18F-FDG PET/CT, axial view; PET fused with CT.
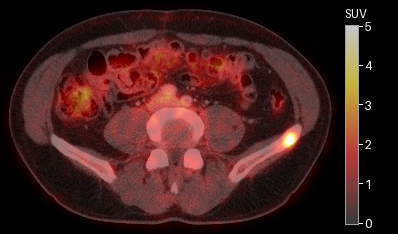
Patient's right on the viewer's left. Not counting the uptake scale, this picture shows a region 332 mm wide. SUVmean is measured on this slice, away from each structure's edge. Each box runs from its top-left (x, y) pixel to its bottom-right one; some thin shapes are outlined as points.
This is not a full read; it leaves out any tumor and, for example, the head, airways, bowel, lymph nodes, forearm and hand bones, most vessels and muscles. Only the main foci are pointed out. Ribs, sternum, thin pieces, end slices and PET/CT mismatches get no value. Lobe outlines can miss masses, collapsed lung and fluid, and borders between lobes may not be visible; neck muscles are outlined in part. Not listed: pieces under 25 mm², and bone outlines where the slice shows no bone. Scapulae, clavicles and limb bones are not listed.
Level of the iliac crests.
| Structure | Location | Uptake |
|---|---|---|
| left iliac artery | (180, 95) to (191, 106) | - |
| right iliac artery | (160, 84) to (176, 95) | - |
| left iliac vein | (166, 98) to (177, 105) | - |
| right iliac vein | (149, 95) to (165, 109) | - |
| left deep back muscles | (181, 167) to (228, 211) | SUVmean 0.7 |
| right deep back muscles | (118, 166) to (170, 209) | SUVmean 0.7 |
| left gluteus medius | (252, 161) to (273, 174) | - |
| right gluteus medius | (71, 161) to (93, 174) | - |
| left psoas | (203, 106) to (240, 148) | SUVmean 0.8 |
| right psoas | (105, 109) to (147, 151) | SUVmean 1.0 |
| left hip bone | outline (297, 123) (301, 132) (293, 143) (255, 163) (237, 182) (231, 182) (229, 173) (240, 159) (270, 146) | SUVmean 1.1 outside the focus |
| right hip bone | outline (51, 133) (75, 149) (107, 161) (116, 178) (113, 182) (106, 182) (93, 169) (61, 152) (51, 142) | SUVmean 1.1 |
| vertebrae (parts of two levels) | (148, 109) to (204, 138) and (146, 149) to (164, 169) and (186, 149) to (202, 168) and (154, 155) to (167, 168) and (185, 155) to (197, 168) and (172, 184) to (176, 191) | - |
There is a focus of increased uptake in the left hip bone (peak above SUV 5, the top of the scale), at (285, 135) to (293, 145).